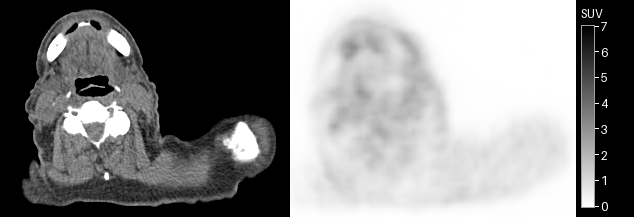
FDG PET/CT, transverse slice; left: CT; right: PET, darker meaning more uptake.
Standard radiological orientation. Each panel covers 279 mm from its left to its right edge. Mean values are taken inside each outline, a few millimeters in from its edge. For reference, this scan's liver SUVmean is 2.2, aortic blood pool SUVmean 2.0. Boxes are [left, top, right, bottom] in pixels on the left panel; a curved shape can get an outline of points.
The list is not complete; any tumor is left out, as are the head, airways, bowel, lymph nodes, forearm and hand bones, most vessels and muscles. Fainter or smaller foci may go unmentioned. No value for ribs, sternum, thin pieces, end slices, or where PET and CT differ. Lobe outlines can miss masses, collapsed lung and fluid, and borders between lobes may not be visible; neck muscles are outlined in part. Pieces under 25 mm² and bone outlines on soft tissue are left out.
Level of the middle cervical spine.
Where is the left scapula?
At [226, 123, 257, 160].
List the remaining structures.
Cervical vertebra: [64, 102, 129, 133]; SUVmean 1.8